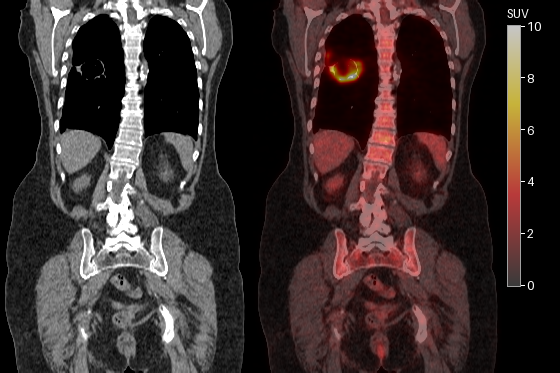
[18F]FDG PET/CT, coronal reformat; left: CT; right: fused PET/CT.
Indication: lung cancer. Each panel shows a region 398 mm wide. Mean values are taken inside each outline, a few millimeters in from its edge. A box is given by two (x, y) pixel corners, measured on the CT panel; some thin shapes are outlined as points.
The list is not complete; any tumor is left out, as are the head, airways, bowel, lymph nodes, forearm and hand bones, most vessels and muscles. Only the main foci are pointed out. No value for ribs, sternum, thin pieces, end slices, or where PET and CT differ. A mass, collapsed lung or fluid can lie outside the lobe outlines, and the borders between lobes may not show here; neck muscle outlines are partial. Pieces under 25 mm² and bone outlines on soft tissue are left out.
The plane lies in the back part of the trunk.
Anatomy and uptake:
- Left kidney: (161, 167)-(170, 181)
- Right kidney: (72, 174)-(89, 190); mean SUV 2.3
- Liver: (60, 129)-(100, 171); mean SUV 2.1
- Lower lobe of the left lung: (143, 37)-(198, 138); mean SUV 0.5
- Lower lobe of the right lung: (60, 51)-(123, 147); mean SUV 0.6
- Upper lobe of the left lung: (145, 15)-(189, 44); mean SUV 0.5
- Upper lobe of the right lung: (73, 15)-(120, 61); mean SUV 0.6
- Spleen: (164, 131)-(192, 170); mean SUV 2.5
- Aorta: (142, 60)-(147, 80)
- Left paraspinal muscles: (135, 204)-(155, 226); mean SUV 0.9
- Right paraspinal muscles: (93, 221)-(106, 235)
- Left gluteus maximus: (187, 251)-(214, 363); mean SUV 0.7
- Right gluteus maximus: (36, 253)-(73, 366); mean SUV 0.7
- Left gluteus medius: (162, 229)-(184, 282); mean SUV 0.8
- Right gluteus medius: (67, 231)-(82, 273); mean SUV 0.8
- Left psoas muscle: (135, 167)-(144, 188)
- Right psoas muscle: (93, 163)-(108, 201); mean SUV 1.0
- Left iliac bone: (151, 227)-(167, 275); mean SUV 2.6
- Left ischium: (159, 304)-(174, 342); mean SUV 1.1
- Right iliac bone: (79, 229)-(94, 278); mean SUV 2.7
- Right ischium: (81, 328)-(87, 338)
- Sacrum: (92, 242)-(153, 273); mean SUV 2.4
- Left scapula: outline (203, 0) (206, 0) (200, 13) (205, 37) (205, 50) (203, 53) (203, 30) (200, 17) (197, 12) (187, 8) (187, 6) (197, 7)
- Right scapula: outline (51, 6) (58, 7) (60, 11) (65, 9) (68, 11) (67, 14) (59, 17) (53, 30) (52, 50) (53, 66) (56, 71) (55, 76) (52, 74) (51, 37) (54, 17); mean SUV 1.2
- Vertebrae (parts of 18 levels): (118, 0)-(127, 3) and (131, 0)-(137, 1) and (109, 2)-(127, 12) and (133, 4)-(141, 10) and (137, 9)-(149, 18) and (121, 11)-(125, 25) and (123, 24)-(141, 36) and (124, 37)-(139, 48) and (124, 49)-(139, 61) and (124, 62)-(137, 74) and (128, 77)-(137, 87) and (126, 88)-(139, 98) and (123, 101)-(141, 113) and (120, 114)-(141, 128) and (115, 129)-(141, 145) and (111, 144)-(139, 164) and (109, 161)-(134, 177) and (107, 180)-(110, 190) and (121, 184)-(134, 200) and (106, 197)-(110, 201) and (96, 201)-(129, 224) and (129, 208)-(133, 218) and (106, 214)-(113, 226) and (111, 219)-(134, 233) and (107, 232)-(137, 243); mean SUV 3.3
- Right ribs: (104, 4)-(106, 8) and (83, 13)-(94, 20) and (110, 13)-(119, 18) and (120, 24)-(122, 29) and (72, 26)-(78, 33) and (65, 39)-(70, 48) and (62, 52)-(66, 61) and (60, 66)-(66, 76) and (60, 79)-(66, 87) and (58, 97)-(61, 108) and (54, 120)-(58, 130) and (56, 144)-(59, 153)
- Left ribs: (150, 7)-(171, 16) and (177, 19)-(186, 25) and (142, 21)-(145, 27) and (187, 32)-(193, 40) and (192, 47)-(197, 53) and (195, 62)-(200, 68) and (198, 79)-(200, 87) and (199, 99)-(202, 108) and (198, 124)-(200, 134) and (193, 150)-(198, 160)
An area of increased uptake lies in the right lung field, in or next to the lower lobe of the right lung, covering (71, 52)-(109, 83); peak above the display maximum of SUV 10.